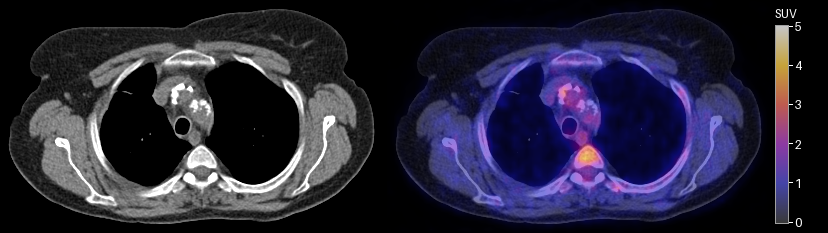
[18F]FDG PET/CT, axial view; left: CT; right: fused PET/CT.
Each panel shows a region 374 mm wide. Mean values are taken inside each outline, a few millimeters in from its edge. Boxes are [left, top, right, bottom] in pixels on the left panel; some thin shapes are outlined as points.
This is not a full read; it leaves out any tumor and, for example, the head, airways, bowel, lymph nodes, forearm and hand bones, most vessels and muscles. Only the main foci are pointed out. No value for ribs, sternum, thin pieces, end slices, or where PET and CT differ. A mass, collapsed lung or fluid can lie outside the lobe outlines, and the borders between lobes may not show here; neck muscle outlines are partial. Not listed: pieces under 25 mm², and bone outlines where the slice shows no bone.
Chest.
Left lower lobe: [234, 170, 273, 182]. The left upper lobe is at [206, 63, 298, 173], SUVmean 0.5. Right upper lobe [100, 65, 190, 184]: SUVmean 0.5. Aorta at [194, 109, 207, 122]. The left deep back muscles are at [206, 186, 233, 204], SUVmean 0.9. Right deep back muscles, [168, 186, 198, 205], SUVmean 0.8. Left scapula: outline 329,115 334,117 334,121 326,131 324,153 308,176 307,188 296,192 322,152 324,145 323,121. Right scapula: outline 57,138 67,140 72,163 97,193 112,197 112,202 91,202 87,199 91,191 71,165 67,151 56,144. Sternum at [166, 49, 213, 65]. Vertebrae (parts of two levels) [188, 145, 215, 167] and [185, 173, 193, 178] and [208, 173, 216, 178] and [183, 176, 216, 192] and [173, 182, 182, 190] and [220, 182, 229, 190]: SUVmean 3.3. The right ribs are at [113, 62, 139, 92] and [91, 123, 107, 169] and [143, 170, 184, 195]. The left ribs are at [236, 56, 270, 78] and [283, 82, 302, 113] and outline 299,149 301,152 289,175 269,190 240,192 233,189 220,174 246,185 269,182 290,164.